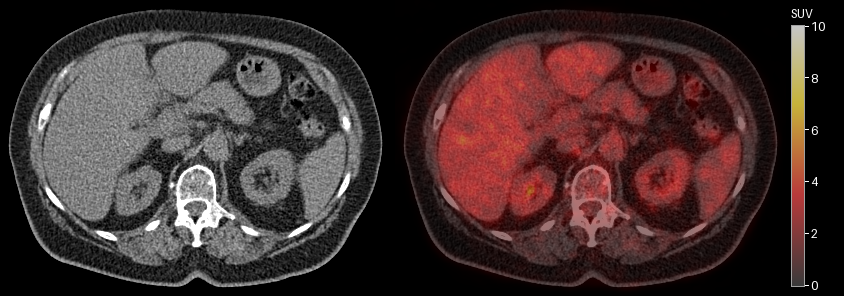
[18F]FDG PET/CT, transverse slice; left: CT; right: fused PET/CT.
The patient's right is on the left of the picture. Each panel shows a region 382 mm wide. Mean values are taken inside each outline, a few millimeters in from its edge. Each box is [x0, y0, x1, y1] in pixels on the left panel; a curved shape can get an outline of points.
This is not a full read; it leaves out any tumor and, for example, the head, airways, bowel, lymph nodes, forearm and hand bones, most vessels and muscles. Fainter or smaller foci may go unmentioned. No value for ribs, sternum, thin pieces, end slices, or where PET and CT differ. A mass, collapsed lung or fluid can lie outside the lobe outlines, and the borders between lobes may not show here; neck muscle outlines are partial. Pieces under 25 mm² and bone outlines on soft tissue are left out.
The slice passes through the abdomen.
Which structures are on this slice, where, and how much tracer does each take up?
Structures:
Left adrenal gland: [233, 133, 248, 144]
Left kidney: [240, 148, 294, 204]; SUVmean 2.5
Right kidney: [115, 165, 160, 215]; SUVmean 2.7
Liver: [43, 41, 226, 220]; SUVmean 3.0
Pancreas: [160, 81, 252, 131]; SUVmean 2.1
Spleen: [298, 133, 345, 218]; SUVmean 2.3
Stomach: [237, 56, 280, 95]; SUVmean 1.9
Aorta: [201, 132, 226, 158]; SUVmean 2.5
Inferior vena cava: [161, 135, 189, 152]; SUVmean 2.0
Portal and splenic vein: [200, 105, 217, 114] and [164, 118, 172, 124]
Left deep back muscles: [204, 222, 262, 260]; SUVmean 1.0
Right deep back muscles: [126, 225, 188, 260]; SUVmean 0.7
Vertebrae (parts of two levels): [175, 165, 234, 226] and [181, 216, 208, 246]; SUVmean 2.2
Right ribs: [40, 104, 49, 127] and [46, 185, 62, 207] and [146, 221, 159, 229] and [95, 230, 115, 240]
Left ribs: [343, 118, 349, 127] and [338, 173, 349, 195] and [289, 222, 311, 235] and [243, 227, 259, 235]
Increased uptake in or close to the right kidney lies at [132, 186, 138, 194]; peak SUV 5.6 in this picture.